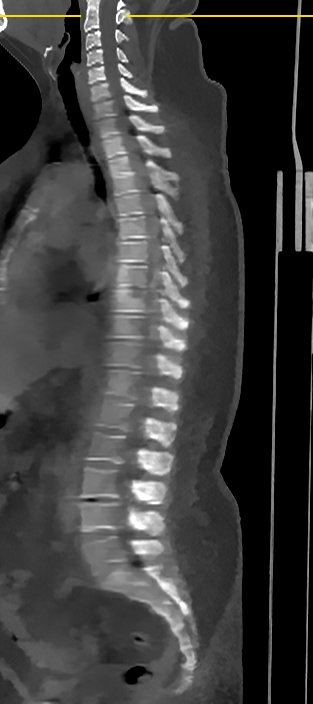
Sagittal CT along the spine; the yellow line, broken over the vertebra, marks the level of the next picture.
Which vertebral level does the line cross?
The line runs through the body of C2.
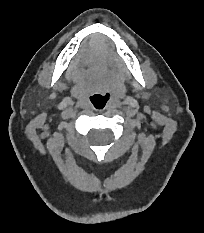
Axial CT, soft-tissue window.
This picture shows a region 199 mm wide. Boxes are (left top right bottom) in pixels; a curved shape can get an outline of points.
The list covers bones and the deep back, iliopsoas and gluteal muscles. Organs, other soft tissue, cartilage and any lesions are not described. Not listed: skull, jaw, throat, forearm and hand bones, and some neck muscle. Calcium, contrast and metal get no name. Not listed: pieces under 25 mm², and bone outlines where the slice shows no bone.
The C2 vertebra is at (76 115 124 161).